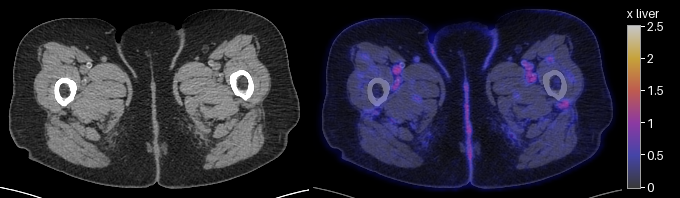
FDG PET/CT, axial slice; CT on the left, PET fused with CT on the right.
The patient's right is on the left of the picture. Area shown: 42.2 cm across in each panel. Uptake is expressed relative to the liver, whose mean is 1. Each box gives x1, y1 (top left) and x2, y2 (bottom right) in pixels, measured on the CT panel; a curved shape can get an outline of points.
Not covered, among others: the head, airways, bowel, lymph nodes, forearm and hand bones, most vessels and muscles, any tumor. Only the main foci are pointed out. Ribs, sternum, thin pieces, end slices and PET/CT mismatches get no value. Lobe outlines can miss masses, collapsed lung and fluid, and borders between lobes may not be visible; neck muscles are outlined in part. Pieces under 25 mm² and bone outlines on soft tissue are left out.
Level of the upper thighs, below the pelvic bones.
Left gluteus maximus x1=211 y1=111 x2=261 y2=165: mean uptake 0.2 times the liver's. Right gluteus maximus x1=48 y1=121 x2=104 y2=165: mean uptake 0.2 times the liver's. The left femur is at x1=230 y1=69 x2=253 y2=99, mean uptake 0.2 times the liver's. The right femur is at x1=54 y1=77 x2=76 y2=105, mean uptake 0.2 times the liver's.